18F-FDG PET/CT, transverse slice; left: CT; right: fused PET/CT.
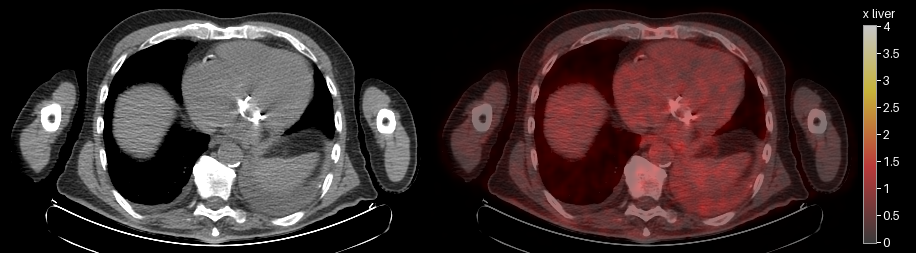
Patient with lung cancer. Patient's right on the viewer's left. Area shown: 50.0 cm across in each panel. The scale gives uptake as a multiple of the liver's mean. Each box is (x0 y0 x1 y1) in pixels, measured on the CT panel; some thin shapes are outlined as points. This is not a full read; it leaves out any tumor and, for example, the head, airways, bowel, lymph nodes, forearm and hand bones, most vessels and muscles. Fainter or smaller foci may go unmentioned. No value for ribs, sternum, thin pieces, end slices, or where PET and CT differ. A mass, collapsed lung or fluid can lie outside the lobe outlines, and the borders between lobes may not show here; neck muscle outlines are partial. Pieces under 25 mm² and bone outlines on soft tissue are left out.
Level of the lung bases and upper abdomen.
Liver, (113 86 174 153), here 0.9 times the whole liver's mean. Lower lobe of the right lung: outline 176,126 186,134 193,131 195,133 190,137 192,141 199,136 199,145 203,151 195,157 189,149 188,164 177,165 169,184 165,176 162,173 160,175 160,183 164,188 180,187 169,201 163,197 156,202 153,199 147,202 157,188 153,185 151,169 162,163 158,159 165,161 169,152 178,148 178,140 174,135 and (111 166 139 189) and (137 179 149 201) and (103 120 107 138). Middle lobe of the right lung (109 40 193 90): about 0.3 x liver. Upper lobe of the left lung, (299 70 331 134), about 0.3 x liver. The spleen is at (255 153 317 192), about 0.9 x liver. The heart muscle is at outline 285,54 297,57 306,65 312,78 312,94 308,105 295,121 283,128 268,130 265,125 286,117 302,99 304,80 300,70 293,64 282,63 272,68 257,83 242,85 241,81 261,63, about 0.6 x liver. The left atrium is at (221 107 260 137), about 0.9 x liver. Right atrium (182 63 229 125): about 0.9 x liver. Left ventricle (238 64 303 125): about 0.8 x liver. The right ventricle is at (210 41 284 86), about 0.7 x liver. Aorta, (218 143 243 165), about 0.9 x liver. IVC at (196 122 211 132). Left paraspinal muscles (220 218 256 232): about 0.4 x liver. Right paraspinal muscles (167 215 210 233): about 0.5 x liver. Left humerus (377 109 395 133): about 0.3 x liver. Right humerus (41 104 60 131): about 0.2 x liver. Sternum: (210 26 247 38). The vertebrae (parts of three levels) are at (198 159 221 169) and (197 165 233 199) and (194 206 244 222) and (212 228 217 235), about 0.8 x liver. The right ribs are at (140 36 158 48) and (111 55 125 74) and (100 86 107 102) and (97 117 103 133) and (100 149 106 169) and (113 191 141 218). The left ribs are at (295 42 316 61) and (326 77 336 95) and (335 112 341 131) and (332 144 339 162) and (322 174 331 196) and (272 212 303 225).